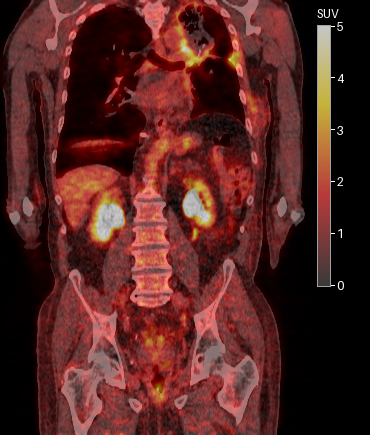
FDG PET/CT, coronal view; fused image.
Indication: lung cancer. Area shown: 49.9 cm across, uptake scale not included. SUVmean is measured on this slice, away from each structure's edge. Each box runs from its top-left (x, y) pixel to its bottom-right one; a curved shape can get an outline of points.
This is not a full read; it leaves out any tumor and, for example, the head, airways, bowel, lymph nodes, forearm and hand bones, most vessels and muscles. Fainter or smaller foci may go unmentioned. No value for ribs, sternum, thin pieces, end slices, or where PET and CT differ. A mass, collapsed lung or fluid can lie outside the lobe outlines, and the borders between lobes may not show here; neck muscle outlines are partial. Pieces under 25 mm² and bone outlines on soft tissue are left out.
The plane lies in the back part of the trunk.
Structures:
Left adrenal gland: (170, 163) to (180, 173)
Left kidney: (192, 180) to (215, 226); SUVmean about 4.0
Right kidney: (87, 186) to (121, 241); SUVmean about 4.5
Liver: (59, 165) to (117, 228); SUVmean about 2.1
Left lower lobe: (190, 60) to (243, 123); SUVmean about 0.4 outside the focus
Right lower lobe: (56, 69) to (144, 175) and (129, 79) to (137, 89) and (81, 163) to (88, 164); SUVmean about 0.3
Left upper lobe: (205, 7) to (232, 55) and (192, 60) to (212, 78) and (217, 60) to (229, 66); SUVmean about 0.6
Right upper lobe: (70, 6) to (149, 74); SUVmean about 0.4
Pancreas: (187, 163) to (200, 170)
Stomach: (173, 131) to (200, 155); SUVmean about 2.1
Left atrium: (136, 82) to (175, 108); SUVmean about 1.5
Aorta: (143, 127) to (174, 175) and (164, 28) to (185, 50); SUVmean about 2.1
Left iliac vein: (173, 292) to (186, 305)
Portal and splenic vein: (186, 159) to (191, 164)
Pulmonary artery: (172, 52) to (182, 61)
Left gluteus medius: (225, 272) to (260, 353); SUVmean about 1.0
Right gluteus medius: (51, 281) to (76, 372); SUVmean about 0.9
Left gluteus minimus: (215, 306) to (238, 355); SUVmean about 0.9
Right gluteus minimus: (68, 307) to (93, 365); SUVmean about 1.0
Left psoas: (167, 208) to (196, 288); SUVmean about 0.9
Left iliopsoas: (196, 276) to (221, 308); SUVmean about 1.0
Right iliopsoas: outline (127, 214) (130, 216) (131, 234) (130, 246) (128, 247) (130, 263) (128, 264) (127, 276) (114, 292) (109, 310) (100, 312) (88, 301) (82, 290) (82, 283) (90, 285) (101, 294) (106, 291) (103, 268) (108, 249) (117, 237) (120, 225); SUVmean about 0.9
Left ilium and acetabulum: outline (225, 259) (230, 259) (233, 262) (233, 267) (226, 288) (222, 292) (214, 311) (216, 331) (219, 340) (224, 345) (224, 351) (221, 355) (211, 357) (208, 360) (207, 365) (210, 367) (210, 372) (207, 376) (190, 385) (190, 369) (192, 368) (192, 356) (194, 355) (197, 336) (194, 313) (201, 311) (210, 304) (220, 290) (223, 282) (223, 261); SUVmean about 1.0
Left inferior pubic (ischiopubic) ramus and ischium: (175, 394) to (187, 408); SUVmean about 0.8
Right ilium and acetabulum: outline (74, 268) (80, 274) (81, 293) (88, 305) (104, 315) (114, 313) (114, 344) (121, 362) (124, 389) (120, 389) (106, 381) (106, 366) (103, 363) (94, 363) (88, 357) (93, 344) (93, 321) (70, 278) (70, 272); SUVmean about 1.0
Right inferior pubic (ischiopubic) ramus and ischium: (128, 397) to (141, 411); SUVmean about 1.1
Sacrum: (133, 294) to (169, 306); SUVmean about 1.7
Left femur: (204, 351) to (257, 425); SUVmean about 0.8
Right femur: (62, 358) to (110, 434); SUVmean about 0.8
Left humerus: (277, 197) to (285, 216); SUVmean about 0.4
Right humerus: (23, 197) to (31, 216); SUVmean about 0.4
Left scapula: (233, 0) to (259, 35); SUVmean about 0.8
Right scapula: outline (48, 0) (54, 0) (60, 13) (71, 13) (83, 2) (84, 4) (76, 12) (65, 16) (58, 22) (54, 50) (48, 50) (46, 46) (46, 39) (53, 37) (56, 29) (56, 19); SUVmean about 0.9
Vertebrae (parts of 8 levels): (154, 2) to (158, 5) and (147, 4) to (151, 6) and (143, 6) to (163, 23) and (147, 22) to (160, 36) and (137, 178) to (160, 196) and (133, 201) to (165, 220) and (131, 227) to (167, 245) and (131, 249) to (170, 269) and (132, 272) to (172, 293); SUVmean about 1.9
Right ribs: (91, 4) to (104, 10) and (138, 7) to (142, 14) and (76, 15) to (84, 25) and (68, 32) to (75, 38) and (65, 47) to (70, 55) and (63, 67) to (69, 78) and (62, 90) to (67, 102) and (58, 116) to (62, 130) and (53, 150) to (55, 160) and (56, 195) to (60, 203) and (61, 225) to (64, 231)
Left ribs: (204, 0) to (216, 5) and (165, 7) to (168, 12) and (220, 9) to (228, 16) and (228, 24) to (235, 35) and (232, 41) to (237, 50) and (237, 64) to (241, 76) and (239, 90) to (244, 104) and (245, 118) to (251, 132) and (252, 152) to (255, 162) and (247, 195) to (252, 203) and (239, 225) to (242, 231)
Increased uptake in or close to the left kidney lies at (183, 189) to (208, 222); peak over SUV 5, where the scale ends. Increased uptake in or close to the right kidney lies at (95, 202) to (123, 239); peak over SUV 5, where the scale ends.
Focal uptake in the chest, left of the midline, next to the aorta, at (181, 41) to (202, 65): peak over SUV 5, where the scale ends. There is a focus of increased uptake in the chest, left of the midline, next to the left upper lobe and the left lower lobe (peak SUV 3.7 in this picture), at (228, 52) to (238, 66). There is a focus of increased uptake at the edge of the left lower lobe (peak SUV 3.0 in this picture), at (204, 52) to (207, 55).